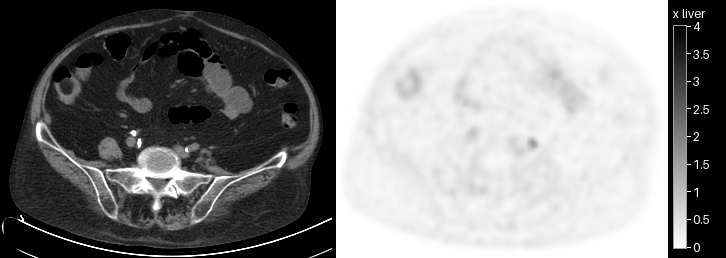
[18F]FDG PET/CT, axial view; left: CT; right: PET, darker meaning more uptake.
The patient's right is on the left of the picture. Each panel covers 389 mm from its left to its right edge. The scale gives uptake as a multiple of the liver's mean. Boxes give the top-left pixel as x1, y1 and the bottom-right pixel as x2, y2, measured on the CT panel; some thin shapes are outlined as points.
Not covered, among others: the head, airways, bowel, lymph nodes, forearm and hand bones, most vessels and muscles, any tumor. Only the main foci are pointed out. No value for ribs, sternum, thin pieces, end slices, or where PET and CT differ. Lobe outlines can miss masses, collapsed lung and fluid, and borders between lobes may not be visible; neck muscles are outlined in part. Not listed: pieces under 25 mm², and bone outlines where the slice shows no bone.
Pelvic level.
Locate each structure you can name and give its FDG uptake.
Structures:
- Left iliac artery: x1=186 y1=143 x2=198 y2=151
- Right iliac artery: x1=131 y1=131 x2=136 y2=135
- Left iliac vein: x1=174 y1=146 x2=189 y2=158
- Right iliac vein: x1=126 y1=137 x2=135 y2=147
- Left deep back muscles: x1=160 y1=202 x2=187 y2=229; mean uptake 0.3 times the liver's
- Right deep back muscles: x1=120 y1=198 x2=150 y2=227; mean uptake 0.2 times the liver's
- Left gluteus maximus: x1=213 y1=208 x2=229 y2=218
- Right gluteus maximus: x1=85 y1=199 x2=97 y2=212
- Left gluteus medius: x1=218 y1=169 x2=278 y2=205; mean uptake 0.3 times the liver's
- Right gluteus medius: outline 40,145 52,150 79,171 90,182 94,195 88,195 59,173 41,153; mean uptake 0.4 times the liver's
- Left iliopsoas: outline 204,149 210,152 212,162 216,166 229,172 217,173 202,165 198,157
- Right psoas: x1=100 y1=138 x2=119 y2=157; mean uptake 0.3 times the liver's
- Right iliacus: x1=82 y1=161 x2=101 y2=166
- Left ilium: outline 282,151 286,155 280,167 265,169 229,184 214,201 209,212 200,221 192,222 193,207 215,178 237,176 251,171; mean uptake 0.3 times the liver's
- Right ilium: outline 39,122 46,126 54,141 73,158 102,173 117,206 116,218 109,217 104,212 86,173 65,155 38,139 36,125; mean uptake 0.3 times the liver's
- Sacrum: x1=105 y1=163 x2=211 y2=203; mean uptake 0.4 times the liver's
- Vertebra: x1=138 y1=149 x2=160 y2=161